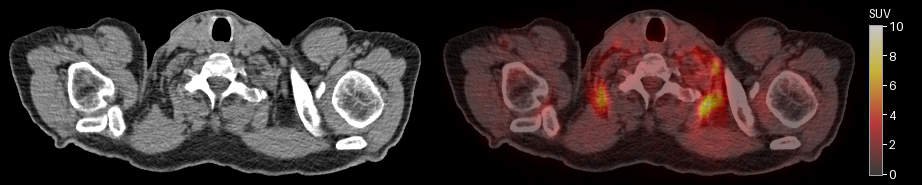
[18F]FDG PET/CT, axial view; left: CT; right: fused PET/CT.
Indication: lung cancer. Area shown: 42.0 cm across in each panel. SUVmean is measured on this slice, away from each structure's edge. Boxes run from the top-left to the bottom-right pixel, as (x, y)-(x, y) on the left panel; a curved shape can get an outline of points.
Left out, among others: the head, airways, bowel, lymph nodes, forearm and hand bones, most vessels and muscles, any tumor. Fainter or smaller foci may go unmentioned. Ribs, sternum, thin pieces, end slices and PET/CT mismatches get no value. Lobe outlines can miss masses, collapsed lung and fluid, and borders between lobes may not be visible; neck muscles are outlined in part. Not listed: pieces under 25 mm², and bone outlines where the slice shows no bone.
Lower neck.
[{"structure": "left thyroid lobe", "location": "(234, 31)-(244, 54)"}, {"structure": "right thyroid lobe", "location": "(198, 26)-(208, 46)"}, {"structure": "left deep back muscles (part)", "location": "(223, 100)-(250, 128)", "uptake": "SUVmean 1.2"}, {"structure": "right deep back muscles (part)", "location": "(180, 95)-(207, 124)", "uptake": "SUVmean 0.9"}, {"structure": "left clavicle", "location": "(291, 68)-(323, 133)", "uptake": "SUVmean 1.1"}, {"structure": "right clavicle", "location": "(108, 107)-(125, 135)", "uptake": "SUVmean 1.3"}, {"structure": "left humerus", "location": "(332, 71)-(382, 127)", "uptake": "SUVmean 0.8"}, {"structure": "right humerus", "location": "(68, 62)-(113, 114)", "uptake": "SUVmean 0.9"}, {"structure": "left scapula", "location": "(337, 136)-(365, 149) and (311, 83)-(324, 105)", "uptake": "SUVmean 0.8"}, {"structure": "right scapula", "location": "(77, 109)-(108, 131)", "uptake": "SUVmean 0.9"}, {"structure": "vertebrae (parts of three levels)", "location": "(212, 54)-(226, 57) and outline (221, 61) (229, 61) (233, 68) (242, 69) (245, 75) (236, 74) (233, 80) (239, 90) (224, 97) (221, 95) (232, 81) (225, 76) (208, 76) (205, 79) (214, 94) (212, 106) (203, 89) (188, 88) (192, 77) (185, 71) (189, 69) (199, 74) (206, 63) and (238, 83)-(260, 100)", "uptake": "SUVmean 1.6"}, {"structure": "left rib", "location": "(256, 90)-(265, 97)"}]
Increased uptake in the lower neck, left of the midline, next to the left clavicle covers (255, 47)-(293, 130) (peak SUV 8.5 in this picture). There is a focus of increased uptake in the lower neck, far right of the midline (peak SUV 6.0 in this picture), at (155, 78)-(175, 114). A focus of increased uptake lies in the lower neck, right of the midline, in front of the spine, at (178, 41)-(185, 48); peak SUV 3.0 in this picture. Focal uptake in the lower neck, left of the midline, beside the spine, at (243, 53)-(247, 62): peak SUV 2.9 in this picture.